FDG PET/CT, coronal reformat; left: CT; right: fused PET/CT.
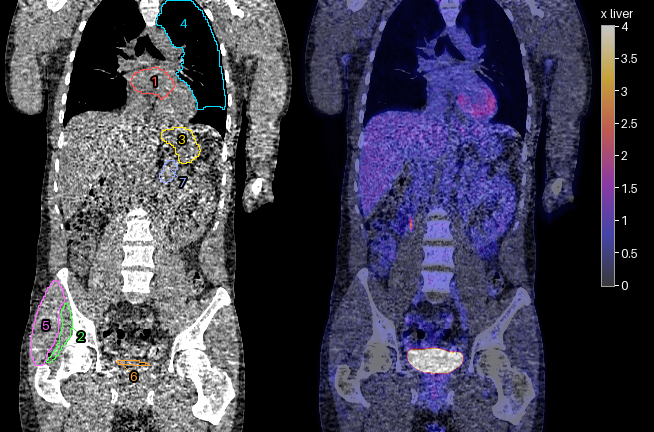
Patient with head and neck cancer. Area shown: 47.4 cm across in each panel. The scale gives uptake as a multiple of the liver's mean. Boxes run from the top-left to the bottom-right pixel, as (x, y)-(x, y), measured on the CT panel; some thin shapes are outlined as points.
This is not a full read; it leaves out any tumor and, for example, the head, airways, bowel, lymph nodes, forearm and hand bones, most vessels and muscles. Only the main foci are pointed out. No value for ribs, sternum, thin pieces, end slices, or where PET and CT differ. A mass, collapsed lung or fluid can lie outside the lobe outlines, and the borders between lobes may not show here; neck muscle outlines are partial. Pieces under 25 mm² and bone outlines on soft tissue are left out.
The plane lies in the middle of the trunk.
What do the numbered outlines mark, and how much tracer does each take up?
1: left atrium, mean uptake 0.8 times the liver's
2: right gluteus minimus, mean uptake 0.3 times the liver's
3: stomach, mean uptake 0.8 times the liver's
4: left upper lobe, mean uptake 0.3 times the liver's
5: right gluteus medius, mean uptake 0.3 times the liver's
6: urinary bladder, peak over 4 x liver, where the scale ends
7: pancreas, mean uptake 0.7 times the liver's
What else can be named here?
Liver: (58, 113)-(145, 220); here 1.0 times the whole liver's mean
Left lower lobe: (190, 107)-(224, 138); mean uptake 0.2 times the liver's
Right lower lobe: (63, 86)-(125, 126); mean uptake 0.2 times the liver's
Right middle lobe: (70, 63)-(125, 91); mean uptake 0.2 times the liver's
Right upper lobe: (73, 0)-(142, 65); mean uptake 0.2 times the liver's
Spleen: (214, 148)-(217, 159) and (216, 164)-(217, 169)
Myocardium: outline (177, 82) (183, 82) (188, 86) (194, 95) (196, 110) (194, 115) (185, 121) (168, 121) (157, 112) (157, 101) (161, 100) (163, 109) (172, 116) (185, 114) (189, 107) (186, 92) (180, 87) (175, 87); mean uptake 1.2 times the liver's
Right atrium: (128, 92)-(141, 104)
Left ventricle: (162, 88)-(188, 115); mean uptake 1.1 times the liver's
Aorta: (141, 152)-(152, 194) and (155, 35)-(169, 49); mean uptake 0.8 times the liver's
Left iliac vein: outline (151, 283) (155, 284) (158, 299) (162, 306) (166, 328) (161, 326) (159, 310) (151, 298)
Right iliac vein: (112, 286)-(120, 302)
Inferior vena cava: (115, 157)-(131, 198) and (124, 97)-(144, 128); mean uptake 0.8 times the liver's
Pulmonary artery: (123, 56)-(150, 68) and (165, 47)-(177, 58); mean uptake 0.8 times the liver's
Right gluteus maximus: (43, 417)-(58, 431); mean uptake 0.2 times the liver's
Left gluteus medius: (214, 309)-(234, 365); mean uptake 0.3 times the liver's
Left gluteus minimus: (205, 313)-(220, 367); mean uptake 0.2 times the liver's
Left iliopsoas: (153, 220)-(213, 331); mean uptake 0.2 times the liver's
Right iliopsoas: (68, 214)-(122, 320); mean uptake 0.2 times the liver's
Left ilium and acetabulum: outline (218, 287) (224, 288) (229, 301) (228, 305) (222, 305) (213, 313) (202, 332) (203, 349) (201, 352) (189, 349) (180, 356) (176, 356) (172, 363) (172, 371) (169, 372) (168, 366) (175, 338) (210, 305); mean uptake 0.4 times the liver's
Left inferior pubic (ischiopubic) ramus: (146, 391)-(153, 403)
Right ilium and acetabulum: outline (62, 268) (67, 269) (67, 283) (70, 295) (75, 300) (77, 307) (93, 325) (94, 339) (100, 362) (98, 371) (94, 369) (93, 360) (90, 359) (92, 357) (86, 350) (78, 346) (69, 346) (67, 343) (73, 333) (73, 313) (71, 312) (66, 291) (57, 277); mean uptake 0.3 times the liver's
Right inferior pubic (ischiopubic) ramus: (111, 390)-(117, 402)
Sacrum: (129, 300)-(138, 302)
Left femur: (176, 350)-(233, 424); mean uptake 0.2 times the liver's
Right femur: (34, 344)-(91, 408); mean uptake 0.1 times the liver's
Left humerus: (251, 177)-(261, 194); mean uptake 0.1 times the liver's
Left scapula: (224, 0)-(243, 17); mean uptake 0.3 times the liver's
Right scapula: (47, 0)-(66, 11); mean uptake 0.5 times the liver's
Vertebrae (parts of six levels): (140, 0)-(158, 6) and (141, 9)-(158, 24) and (129, 208)-(146, 214) and (124, 220)-(151, 239) and (122, 246)-(153, 266) and (121, 271)-(152, 292); mean uptake 0.8 times the liver's
Right ribs: (79, 22)-(84, 30) and (70, 51)-(73, 61) and (65, 73)-(69, 82) and (61, 94)-(65, 103) and (59, 111)-(62, 122) and (59, 133)-(62, 147) and (55, 160)-(57, 170) and (54, 183)-(55, 191) and (55, 206)-(57, 213)
Left ribs: (205, 10)-(211, 20) and (220, 44)-(224, 55) and (225, 70)-(228, 81) and (228, 95)-(230, 104) and (226, 116)-(230, 128) and (223, 144)-(226, 159) and (223, 174)-(224, 184) and (221, 201)-(222, 207) and (215, 223)-(217, 227)
On PET there is increased uptake at (107, 349)-(162, 372), in or next to the urinary bladder (peak over 4 x liver, where the scale ends). The bladder's area of uptake on PET is larger than its outline on the CT.